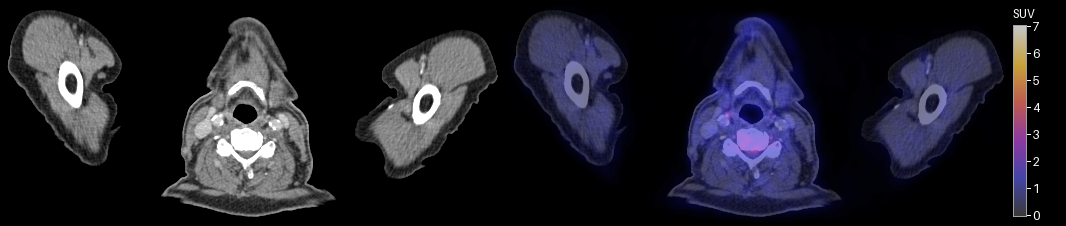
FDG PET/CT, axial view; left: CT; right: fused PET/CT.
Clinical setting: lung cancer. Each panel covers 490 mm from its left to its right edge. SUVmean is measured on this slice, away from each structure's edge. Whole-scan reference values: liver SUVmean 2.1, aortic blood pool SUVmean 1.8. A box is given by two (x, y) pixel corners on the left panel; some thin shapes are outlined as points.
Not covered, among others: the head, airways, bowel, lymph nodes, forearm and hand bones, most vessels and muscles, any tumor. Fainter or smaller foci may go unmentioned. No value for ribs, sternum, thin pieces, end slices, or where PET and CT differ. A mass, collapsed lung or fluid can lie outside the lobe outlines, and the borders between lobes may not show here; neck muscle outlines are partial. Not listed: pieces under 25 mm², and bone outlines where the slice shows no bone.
Middle of the neck.
Outlined structures:
Left humerus: (412, 84)-(440, 124); SUVmean 0.5
Right humerus: (58, 61)-(82, 107); SUVmean 0.5
Cervical vertebrae (parts of two levels): (234, 128)-(255, 147) and outline (232, 132) (236, 134) (238, 143) (246, 148) (232, 148) (242, 159) (249, 159) (260, 150) (260, 145) (254, 150) (250, 148) (259, 134) (262, 145) (272, 141) (275, 146) (270, 155) (260, 155) (245, 167) (231, 153) (221, 155) (217, 151) (220, 139) (233, 146)